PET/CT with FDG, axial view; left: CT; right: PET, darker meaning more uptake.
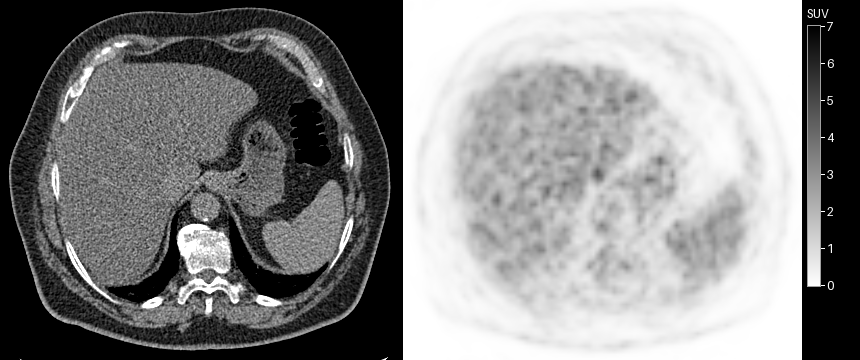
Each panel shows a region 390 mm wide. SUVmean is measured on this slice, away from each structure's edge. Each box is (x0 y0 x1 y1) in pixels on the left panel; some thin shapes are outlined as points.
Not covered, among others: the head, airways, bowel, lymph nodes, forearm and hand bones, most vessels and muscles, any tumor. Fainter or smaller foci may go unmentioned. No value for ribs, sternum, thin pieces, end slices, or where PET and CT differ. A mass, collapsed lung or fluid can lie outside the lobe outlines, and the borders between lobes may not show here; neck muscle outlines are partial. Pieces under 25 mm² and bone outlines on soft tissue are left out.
Lower chest and upper abdomen.
| Structure | Location | Uptake |
|---|---|---|
| liver | (58 63 257 284) | SUVmean 2.3 |
| left lower lobe | outline 230,220 252,261 265,270 292,276 311,274 324,265 326,267 300,292 278,298 264,295 248,281 235,259 | SUVmean 1.1, below the liver |
| right lower lobe | outline 175,217 174,239 178,257 172,263 176,264 176,269 171,276 166,275 167,281 158,291 155,285 157,280 154,278 150,284 151,280 148,279 162,265 167,266 171,262 166,256 and (110 286 132 294) and (136 282 146 291) | - |
| spleen | (262 180 343 272) | SUVmean 2.4, similar to the liver |
| stomach | (221 120 286 215) | SUVmean 1.8, below the liver |
| aorta | (190 193 220 219) | SUVmean 1.8, below the liver |
| inferior vena cava | (164 174 186 196) | SUVmean 2.9, above the liver |
| left deep back muscles | (213 296 266 324) | SUVmean 0.7 |
| right deep back muscles | (144 296 203 322) | SUVmean 0.7 |
| vertebrae (parts of two levels) | (182 240 229 273) and (178 277 238 304) and (205 297 210 312) | SUVmean 1.8 |
| right ribs | (62 92 78 121) and (52 165 59 196) and (67 243 108 297) and (144 297 163 306) | - |
| left ribs | (314 78 321 86) and (344 136 350 168) and (333 217 353 261) and (255 296 278 304) | - |